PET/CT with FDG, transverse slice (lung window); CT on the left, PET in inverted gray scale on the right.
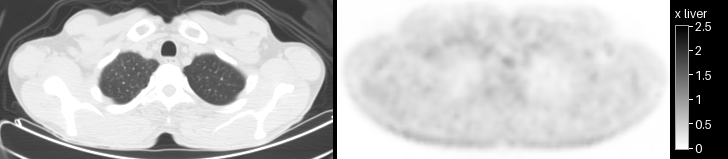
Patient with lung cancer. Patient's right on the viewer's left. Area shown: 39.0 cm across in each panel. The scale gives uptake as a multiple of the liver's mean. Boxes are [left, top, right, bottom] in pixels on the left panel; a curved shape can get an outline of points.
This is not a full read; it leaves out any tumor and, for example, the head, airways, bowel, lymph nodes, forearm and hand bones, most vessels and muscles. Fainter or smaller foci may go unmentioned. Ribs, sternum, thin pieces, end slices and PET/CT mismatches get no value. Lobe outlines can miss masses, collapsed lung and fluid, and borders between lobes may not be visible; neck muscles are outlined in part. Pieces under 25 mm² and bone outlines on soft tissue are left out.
Level of the thoracic inlet.
The left upper lobe is at [183, 54, 246, 105], mean uptake 0.2 times the liver's. Right upper lobe [98, 51, 159, 104]: mean uptake 0.2 times the liver's. Left deep back muscles [173, 105, 197, 125]: mean uptake 0.3 times the liver's. The right deep back muscles are at [140, 102, 163, 123], mean uptake 0.3 times the liver's. Left clavicle [181, 23, 207, 42]: mean uptake 0.3 times the liver's. The right clavicle is at [127, 21, 153, 40], mean uptake 0.4 times the liver's. Left scapula at outline 280,83 291,85 292,90 278,98 264,119 264,136 256,137 258,121 250,114 241,115 214,132 212,130 240,112 263,108. Right scapula outline 52,76 59,77 74,97 89,103 97,110 76,109 73,112 75,133 72,135 67,132 61,100 44,89 46,80: mean uptake 0.4 times the liver's. The vertebrae (parts of two levels) are at [157, 65, 178, 74] and [143, 70, 193, 106]. Right ribs at [99, 48, 118, 67] and outline 153,78 154,84 152,88 136,105 122,112 109,110 108,108 111,106 125,105 139,97 and [92, 87, 100, 100]. Left ribs: [216, 49, 234, 63] and [246, 77, 256, 92] and [183, 80, 189, 89] and [222, 100, 243, 112].